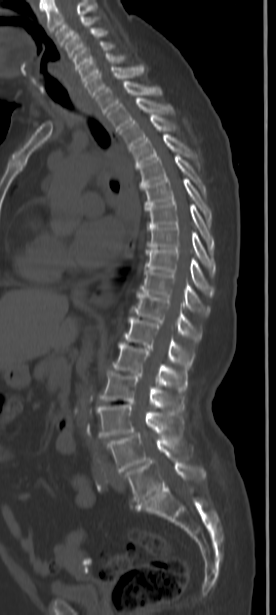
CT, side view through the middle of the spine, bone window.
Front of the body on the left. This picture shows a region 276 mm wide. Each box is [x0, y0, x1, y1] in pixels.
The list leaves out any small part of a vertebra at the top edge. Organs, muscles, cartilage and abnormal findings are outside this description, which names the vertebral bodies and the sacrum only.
C2 at [44, 0, 63, 33] (only partly shown). C3 at [57, 26, 71, 40]. C4 at [65, 37, 81, 54]. C5: [74, 50, 90, 66]. C6: [79, 63, 97, 79]. The C7 vertebra is at [86, 77, 102, 94]. T1 at [97, 92, 116, 110]. T2 at [108, 108, 130, 126]. T3: [122, 124, 142, 144]. T4: [133, 142, 154, 163]. T5: [140, 161, 164, 184]. The T6 vertebra is at [145, 182, 173, 203]. T7: [149, 205, 176, 226]. T8: [151, 227, 178, 246]. T9 at [148, 250, 177, 271]. The T10 vertebra is at [144, 272, 174, 295]. T11: [137, 295, 169, 320]. T12 at [127, 320, 157, 344]. The L1 vertebra is at [115, 345, 146, 372]. L2: [104, 373, 136, 401]. L3 at [99, 404, 132, 434]. L4 at [110, 436, 145, 469]. L5: [128, 463, 162, 499]. Sacrum and coccyx at [137, 483, 222, 594].